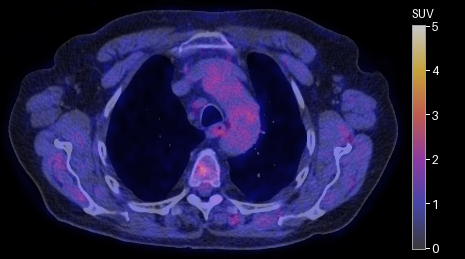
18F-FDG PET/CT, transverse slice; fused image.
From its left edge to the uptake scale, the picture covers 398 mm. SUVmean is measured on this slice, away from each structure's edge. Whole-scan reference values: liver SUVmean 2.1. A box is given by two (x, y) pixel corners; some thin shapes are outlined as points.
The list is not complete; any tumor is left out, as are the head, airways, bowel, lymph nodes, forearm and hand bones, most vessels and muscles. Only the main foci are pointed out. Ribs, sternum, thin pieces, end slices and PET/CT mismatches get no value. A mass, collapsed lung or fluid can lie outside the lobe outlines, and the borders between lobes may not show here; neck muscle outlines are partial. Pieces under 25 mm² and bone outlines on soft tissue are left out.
Thoracic level.
| Structure | Location | Uptake |
|---|---|---|
| left upper lobe | (228, 54)-(306, 199) | SUVmean 0.4, well below the liver |
| right upper lobe | (107, 57)-(203, 199) | SUVmean 0.3, well below the liver |
| aorta | (210, 71)-(260, 155) | SUVmean 1.6, below the liver |
| left deep back muscles | (211, 206)-(241, 227) | SUVmean 1.2 |
| right deep back muscles | (167, 206)-(200, 230) | SUVmean 0.7 |
| left scapula | outline (347, 144) (351, 148) (339, 158) (338, 176) (320, 202) (324, 212) (315, 218) (291, 216) (278, 222) (282, 214) (303, 212) (319, 199) (336, 174) (334, 149) | - |
| right scapula | outline (56, 139) (71, 144) (69, 165) (87, 194) (109, 211) (126, 211) (127, 217) (117, 212) (91, 214) (84, 210) (87, 199) (77, 178) (67, 166) (67, 153) (55, 145) | - |
| sternum | (179, 32)-(232, 52) | - |
| vertebrae (parts of two levels) | (190, 149)-(220, 187) and (188, 194)-(198, 199) and (210, 194)-(220, 199) and (187, 197)-(221, 218) and (171, 206)-(180, 213) and (228, 208)-(235, 212) | SUVmean 1.7 |
| right ribs | (105, 89)-(120, 116) and (99, 142)-(106, 164) and (105, 176)-(119, 193) and outline (185, 189) (187, 192) (166, 213) (136, 210) (128, 204) (161, 202) (179, 195) | - |
| left ribs | (291, 82)-(303, 107) and (307, 131)-(314, 155) and (295, 168)-(307, 187) and (233, 201)-(278, 213) | - |